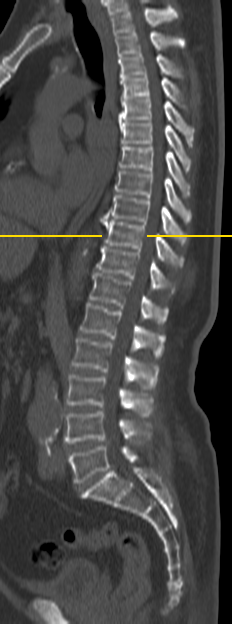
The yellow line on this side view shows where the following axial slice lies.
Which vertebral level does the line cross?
The slice is at T10.
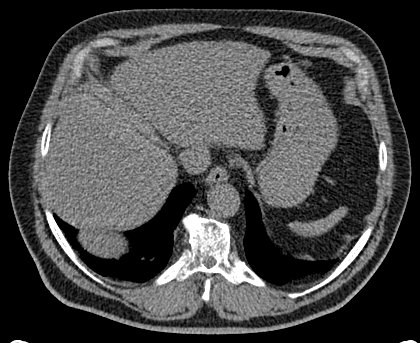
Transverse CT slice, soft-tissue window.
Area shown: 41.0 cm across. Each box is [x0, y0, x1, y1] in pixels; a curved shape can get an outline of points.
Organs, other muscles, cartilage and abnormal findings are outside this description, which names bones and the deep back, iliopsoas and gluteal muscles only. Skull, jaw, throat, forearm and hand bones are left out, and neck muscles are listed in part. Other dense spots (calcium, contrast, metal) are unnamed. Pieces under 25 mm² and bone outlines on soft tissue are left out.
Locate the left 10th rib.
Outline 231,256 256,274 263,282 263,286 245,280 230,259.
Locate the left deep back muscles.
At [212, 277, 271, 313].
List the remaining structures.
Right 9th rib: outline 46,210 53,217 54,223 59,228 63,240 70,248 77,263 99,281 84,272 61,246 47,221
Right 8th rib: [41, 124, 51, 153]
Part of T9: [203, 281, 208, 300]
Right 10th rib: outline 187,252 189,257 174,277 165,283 155,283 161,274 175,265
Right deep back muscles: [140, 277, 200, 310]
Left 8th rib: [380, 142, 385, 167]
T10 vertebra: [177, 214, 240, 284]
Left 9th rib: outline 368,228 370,228 370,233 367,240 344,269 324,284 301,293 322,284 330,277 345,261 and [289, 294, 299, 297]